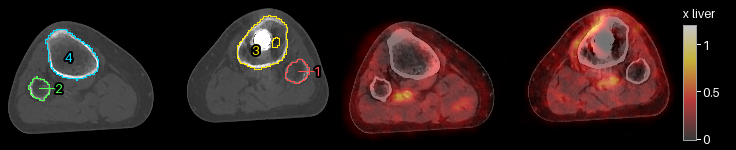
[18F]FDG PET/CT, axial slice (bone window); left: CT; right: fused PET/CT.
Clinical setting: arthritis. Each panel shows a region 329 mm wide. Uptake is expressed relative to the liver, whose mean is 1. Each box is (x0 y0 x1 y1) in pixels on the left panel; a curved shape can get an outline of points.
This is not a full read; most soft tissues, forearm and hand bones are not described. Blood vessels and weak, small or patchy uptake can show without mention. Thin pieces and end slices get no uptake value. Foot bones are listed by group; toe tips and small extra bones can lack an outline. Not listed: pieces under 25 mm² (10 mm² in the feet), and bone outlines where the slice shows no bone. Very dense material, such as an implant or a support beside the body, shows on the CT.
The slice passes through the lower legs.
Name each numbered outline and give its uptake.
1: left fibula, about 0.1 x liver
2: right fibula, about 0.1 x liver
3: left tibia, about 0.2 x liver
4: right tibia, about 0.1 x liver